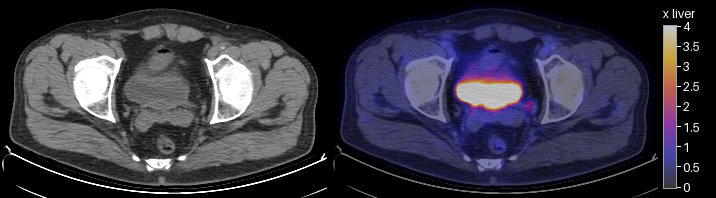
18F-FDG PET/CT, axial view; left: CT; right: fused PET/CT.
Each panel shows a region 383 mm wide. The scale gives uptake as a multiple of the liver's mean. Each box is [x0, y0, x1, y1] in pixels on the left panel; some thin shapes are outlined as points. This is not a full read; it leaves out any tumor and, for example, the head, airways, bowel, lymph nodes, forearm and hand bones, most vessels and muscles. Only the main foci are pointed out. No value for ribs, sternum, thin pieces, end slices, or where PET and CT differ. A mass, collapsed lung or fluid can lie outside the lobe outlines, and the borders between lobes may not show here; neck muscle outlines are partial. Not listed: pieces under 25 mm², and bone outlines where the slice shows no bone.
The slice passes through the pelvis.
[{"structure": "urinary bladder", "location": "[124, 73, 188, 105]", "uptake": "peak over 4 x liver, where the scale ends"}, {"structure": "left external iliac or femoral artery", "location": "[217, 43, 226, 49]"}, {"structure": "right external iliac or femoral artery", "location": "[109, 41, 116, 48]"}, {"structure": "left external iliac or femoral vein", "location": "[207, 47, 217, 58]"}, {"structure": "right external iliac or femoral vein", "location": "[115, 47, 123, 57]"}, {"structure": "left gluteus maximus", "location": "[188, 124, 298, 168]", "uptake": "mean uptake 0.2 times the liver's"}, {"structure": "right gluteus maximus", "location": "[30, 115, 134, 166]", "uptake": "mean uptake 0.3 times the liver's"}, {"structure": "left gluteus medius", "location": "[265, 78, 302, 126]", "uptake": "mean uptake 0.3 times the liver's"}, {"structure": "right gluteus medius", "location": "[24, 63, 54, 113]", "uptake": "mean uptake 0.4 times the liver's"}, {"structure": "left gluteus minimus", "location": "[251, 71, 280, 115]", "uptake": "mean uptake 0.3 times the liver's"}, {"structure": "right gluteus minimus", "location": "[51, 73, 77, 109]", "uptake": "mean uptake 0.4 times the liver's"}, {"structure": "left iliopsoas", "location": "[226, 43, 271, 62]", "uptake": "mean uptake 0.3 times the liver's"}, {"structure": "right iliopsoas", "location": "[62, 36, 111, 56]", "uptake": "mean uptake 0.5 times the liver's"}, {"structure": "left ilium and acetabulum", "location": "[206, 55, 251, 123]", "uptake": "mean uptake 0.3 times the liver's"}, {"structure": "right ilium and acetabulum", "location": "[75, 56, 120, 121]", "uptake": "mean uptake 0.3 times the liver's"}, {"structure": "coccyx or lowest sacrum", "location": "[146, 159, 169, 170] and [132, 155, 141, 160] and [178, 156, 185, 160]"}, {"structure": "left femur", "location": "[220, 71, 252, 100]", "uptake": "mean uptake 0.1 times the liver's"}, {"structure": "right femur", "location": "[73, 67, 105, 97]", "uptake": "mean uptake 0.2 times the liver's"}]